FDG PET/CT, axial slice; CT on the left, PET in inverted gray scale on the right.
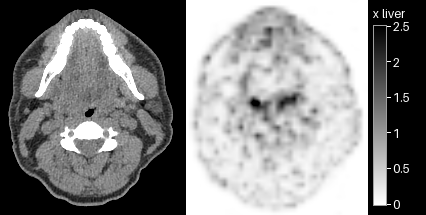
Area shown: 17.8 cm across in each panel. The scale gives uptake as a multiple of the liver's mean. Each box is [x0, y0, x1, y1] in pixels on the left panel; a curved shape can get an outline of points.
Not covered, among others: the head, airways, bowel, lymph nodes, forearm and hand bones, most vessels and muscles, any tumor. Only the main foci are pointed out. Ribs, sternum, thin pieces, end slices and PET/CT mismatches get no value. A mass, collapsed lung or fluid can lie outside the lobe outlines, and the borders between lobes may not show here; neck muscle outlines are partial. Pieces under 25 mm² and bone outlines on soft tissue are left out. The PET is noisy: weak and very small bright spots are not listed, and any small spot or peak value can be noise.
Level of the middle cervical spine.
| Structure | Location | Uptake |
|---|---|---|
| cervical vertebra | [74, 122, 102, 138] and [62, 128, 77, 152] and [109, 128, 117, 136] and [100, 139, 116, 150] | mean uptake 0.8 times the liver's |
There is a focus of increased uptake at the level of the middle of the neck, right of the midline, in front of the spine (peak over 2.5 x liver, where the scale ends), at [62, 97, 83, 120]. Focal uptake at the level of the middle of the neck, left of the midline, in front of the spine, at [91, 93, 113, 110]: peak uptake 2.4 times the liver's mean. There is a focus of increased uptake at the level of the middle of the neck, over 4 cm in front of the spine, near the midline (peak uptake 2.0 times the liver's mean), at [79, 27, 86, 36].